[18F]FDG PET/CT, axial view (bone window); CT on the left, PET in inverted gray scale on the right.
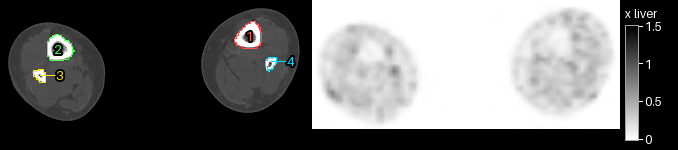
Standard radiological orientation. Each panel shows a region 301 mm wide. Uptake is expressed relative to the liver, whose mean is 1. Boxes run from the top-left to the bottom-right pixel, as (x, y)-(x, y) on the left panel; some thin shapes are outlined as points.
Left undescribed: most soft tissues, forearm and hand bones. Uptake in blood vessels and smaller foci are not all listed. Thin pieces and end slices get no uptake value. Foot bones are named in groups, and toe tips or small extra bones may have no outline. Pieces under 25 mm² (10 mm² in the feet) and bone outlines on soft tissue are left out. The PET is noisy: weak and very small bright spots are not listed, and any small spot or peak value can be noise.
The slice passes through the lower legs.
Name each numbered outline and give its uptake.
1: left tibia, mean uptake 0.1 times the liver's
2: right tibia, mean uptake 0.1 times the liver's
3: right fibula
4: left fibula